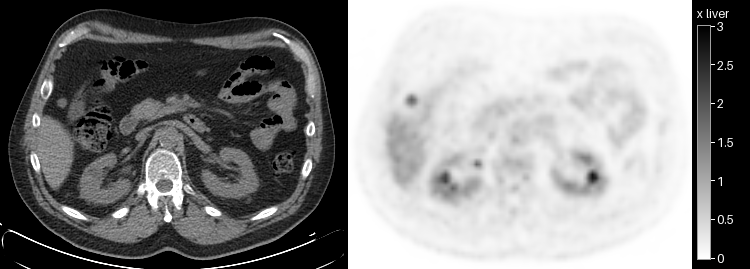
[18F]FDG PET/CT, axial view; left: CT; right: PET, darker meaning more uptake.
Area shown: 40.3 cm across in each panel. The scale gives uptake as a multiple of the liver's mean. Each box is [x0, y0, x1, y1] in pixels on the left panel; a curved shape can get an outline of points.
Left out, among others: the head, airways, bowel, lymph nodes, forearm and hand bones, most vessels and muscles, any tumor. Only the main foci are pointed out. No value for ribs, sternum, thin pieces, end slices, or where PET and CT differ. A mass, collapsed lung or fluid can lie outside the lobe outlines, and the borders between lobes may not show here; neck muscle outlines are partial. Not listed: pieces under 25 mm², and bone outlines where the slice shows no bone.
Abdominal level.
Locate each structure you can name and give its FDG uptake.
| Structure | Location | Uptake |
|---|---|---|
| left kidney | [201, 147, 258, 197] | about 1.2 x liver |
| right kidney | [79, 153, 130, 202] | about 1.2 x liver |
| liver | [37, 116, 73, 188] | here 1.0 times the whole liver's mean |
| pancreas | [132, 98, 168, 119] | about 0.7 x liver |
| aorta | [158, 127, 181, 147] | about 0.7 x liver |
| IVC | [137, 129, 146, 138] | - |
| left paraspinal muscles | [174, 203, 237, 242] | about 0.2 x liver |
| right paraspinal muscles | [98, 206, 160, 240] | about 0.3 x liver |
| vertebrae (parts of two levels) | [146, 150, 182, 208] and [164, 211, 171, 221] | about 0.7 x liver |
| right ribs | [41, 81, 51, 98] and [33, 114, 39, 126] and [31, 154, 39, 170] and [62, 207, 85, 219] and [113, 208, 128, 217] | - |
| left ribs | [307, 122, 314, 135] and [302, 160, 311, 176] and [252, 207, 276, 219] and [205, 207, 220, 215] | - |
Increased uptake in or close to the left kidney lies at [241, 172, 249, 181]; up to 2.8 x liver. On PET there is increased uptake at [94, 175, 98, 181], in or next to the right kidney (up to 2.2 x liver).